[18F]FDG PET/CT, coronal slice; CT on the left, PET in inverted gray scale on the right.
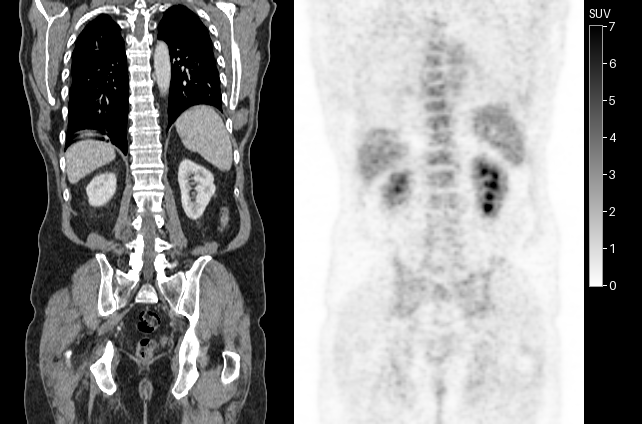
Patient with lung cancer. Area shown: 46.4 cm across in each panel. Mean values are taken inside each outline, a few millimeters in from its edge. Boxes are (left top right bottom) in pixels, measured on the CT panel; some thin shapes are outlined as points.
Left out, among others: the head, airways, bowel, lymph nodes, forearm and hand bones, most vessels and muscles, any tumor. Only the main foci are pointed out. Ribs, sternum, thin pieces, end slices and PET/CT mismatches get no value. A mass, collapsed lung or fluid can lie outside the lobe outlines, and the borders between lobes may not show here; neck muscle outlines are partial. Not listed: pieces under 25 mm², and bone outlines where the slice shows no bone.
The plane lies in the back part of the trunk.
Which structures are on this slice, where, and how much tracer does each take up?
The left kidney is at (178 159 214 219), mean SUV 4.2. The right kidney is at (86 173 116 205), mean SUV 3.6. Liver, (65 139 114 183), mean SUV 2.5. The lower lobe of the left lung is at (158 26 221 128), mean SUV 0.9. Lower lobe of the right lung (65 41 127 155): mean SUV 0.8. Upper lobe of the left lung (159 4 210 40): mean SUV 0.7. Upper lobe of the right lung (71 13 122 67): mean SUV 0.9. The spleen is at (175 105 232 172), mean SUV 2.3. The aorta is at (153 41 170 97), mean SUV 2.1. Left paraspinal muscles at (145 0 156 3). Right paraspinal muscles, (115 0 134 7), mean SUV 0.8. Left gluteus maximus: (225 407 233 419) and (243 345 245 352). Right gluteus maximus (42 289 75 423): mean SUV 0.7. Left gluteus medius, (201 263 242 348), mean SUV 0.7. Right gluteus medius (71 257 99 316): mean SUV 0.6. Left psoas muscle (165 182 185 247): mean SUV 0.7. The right psoas muscle is at (117 180 130 234), mean SUV 0.7. The left pelvic bone is at outline 202,255 210,255 211,258 205,263 198,280 198,316 193,328 199,345 199,354 195,360 197,376 186,393 176,399 172,393 172,388 178,378 179,349 190,327 188,317 178,312 178,308 185,290 186,272, mean SUV 1.5. The right iliac bone is at (96 253 114 314), mean SUV 1.8. Right pelvic bone (90 340 116 395): mean SUV 1.3. Sacrum, (157 272 185 310) and (114 270 138 309) and (135 285 157 301), mean SUV 1.8. Left femur, (221 351 238 385), mean SUV 0.5. The right femur is at (66 351 70 359). The left scapula is at outline 227,0 233,0 232,31 240,62 238,93 233,108 230,108 229,104 233,82 231,24 224,11 217,7 217,2 226,2, mean SUV 0.8. Right scapula at outline 34,0 39,0 49,17 53,17 65,9 60,18 57,16 53,19 48,26 47,32 47,87 53,99 53,104 49,102 45,80 45,47 48,23 38,10. Vertebrae (parts of 16 levels), (134 0 146 7) and (142 4 158 16) and (117 6 137 22) and (143 19 148 37) and (129 21 133 37) and (129 38 149 53) and (129 54 149 68) and (129 69 151 83) and (129 83 152 98) and (129 99 156 113) and (129 114 158 130) and (129 131 160 147) and (131 150 163 168) and (131 171 163 188) and (133 191 163 211) and (155 214 163 226) and (132 216 141 228) and (124 235 142 262) and (156 238 169 250) and (129 253 142 271) and (154 253 175 269), mean SUV 2.5. The right ribs are at outline 106,6 109,8 110,6 114,6 116,12 104,12 103,10 101,12 96,12 86,18 75,29 76,24 84,15 91,13 96,9 105,8 and (118 19 127 27) and (67 36 74 48) and (126 36 130 44) and (63 53 69 63) and (62 69 67 80) and (61 88 67 100) and (62 107 66 121) and (59 131 64 143) and (60 158 64 170) and (63 189 67 200). The left ribs are at (159 6 167 10) and (198 11 208 20) and (149 21 155 29) and (209 26 217 37) and (149 32 152 44) and (214 41 219 52) and (218 56 224 67) and (220 73 226 85) and (222 94 226 104) and (227 120 231 132) and (235 152 238 162) and (235 188 238 194).
On PET there is increased uptake at (184 163 204 213), in or next to the left kidney (peak above the display maximum of SUV 7). Increased uptake in or close to the right kidney lies at (98 176 110 192); SUV up to 6.0 here.